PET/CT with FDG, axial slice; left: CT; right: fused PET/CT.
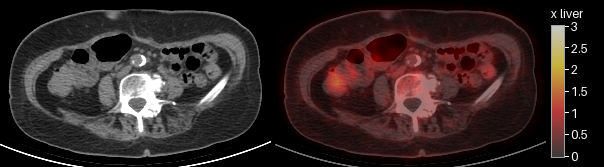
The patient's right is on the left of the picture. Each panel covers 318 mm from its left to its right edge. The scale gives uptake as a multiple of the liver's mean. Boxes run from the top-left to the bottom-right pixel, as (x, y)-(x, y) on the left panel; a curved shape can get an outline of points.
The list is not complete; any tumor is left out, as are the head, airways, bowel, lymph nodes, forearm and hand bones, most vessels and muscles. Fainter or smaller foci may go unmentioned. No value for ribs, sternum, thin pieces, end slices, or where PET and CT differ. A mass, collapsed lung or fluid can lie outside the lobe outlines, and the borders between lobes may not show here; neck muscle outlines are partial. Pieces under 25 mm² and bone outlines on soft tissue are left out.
Level of the iliac crests.
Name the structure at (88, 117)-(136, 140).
Right deep back muscles, mean uptake 0.3 times the liver's.
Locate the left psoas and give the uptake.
At (164, 72)-(181, 97); mean uptake 0.3 times the liver's.
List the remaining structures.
Vertebrae (parts of two levels): outline (131, 74) (146, 75) (151, 80) (154, 97) (174, 103) (164, 103) (157, 113) (148, 108) (140, 117) (141, 130) (134, 114) (111, 111) (120, 101) (119, 86) (122, 79) and (143, 110)-(152, 116); mean uptake 0.8 times the liver's
Left ilium: (201, 78)-(226, 102)
Left deep back muscles: (146, 111)-(191, 138); mean uptake 0.3 times the liver's
Right psoas: (99, 77)-(115, 105); mean uptake 0.3 times the liver's
Aorta: (131, 54)-(145, 66)